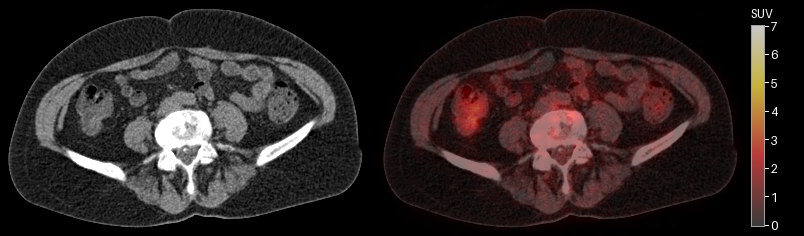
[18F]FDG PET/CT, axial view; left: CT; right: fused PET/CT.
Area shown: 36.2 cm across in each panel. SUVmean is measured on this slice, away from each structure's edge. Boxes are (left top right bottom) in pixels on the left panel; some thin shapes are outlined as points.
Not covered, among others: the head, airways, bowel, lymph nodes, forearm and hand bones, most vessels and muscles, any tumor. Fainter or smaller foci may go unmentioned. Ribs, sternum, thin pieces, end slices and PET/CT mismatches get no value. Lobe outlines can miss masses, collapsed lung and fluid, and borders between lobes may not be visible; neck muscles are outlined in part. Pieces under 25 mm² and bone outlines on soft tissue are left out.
Level of the iliac crests.
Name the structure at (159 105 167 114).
Right common iliac vein.
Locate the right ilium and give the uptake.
Outline 65,150 94,161 117,165 126,178 122,181 82,166 68,157; SUVmean 0.8.
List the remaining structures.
Right psoas: (127 118 150 150); SUVmean 0.8
Left psoas: (211 104 246 138); SUVmean 0.7
Left ilium: outline 313,119 315,123 294,146 260,166 256,164 259,153 265,147 277,144; SUVmean 0.8
Right deep back muscles: (131 172 186 211); SUVmean 0.6
Left deep back muscles: (198 164 250 204); SUVmean 0.6
Vertebrae (parts of two levels): (156 110 209 144) and outline 171,138 176,142 184,142 180,146 170,148 173,157 180,163 168,160 159,167 157,157 144,161 166,148 167,142 and outline 198,138 209,142 217,155 215,157 202,155 193,164 190,175 192,192 190,192 188,191 190,176 184,165 192,164 198,158 201,144 188,144 187,141 and (216 144 233 149) and (201 158 210 163) and (164 162 173 169); SUVmean 1.2
Right common iliac artery: (171 91 186 101)
Left common iliac artery: (184 95 195 104)